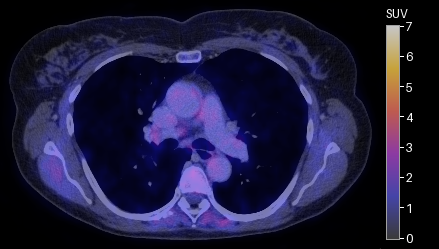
[18F]FDG PET/CT, axial view; PET fused with CT.
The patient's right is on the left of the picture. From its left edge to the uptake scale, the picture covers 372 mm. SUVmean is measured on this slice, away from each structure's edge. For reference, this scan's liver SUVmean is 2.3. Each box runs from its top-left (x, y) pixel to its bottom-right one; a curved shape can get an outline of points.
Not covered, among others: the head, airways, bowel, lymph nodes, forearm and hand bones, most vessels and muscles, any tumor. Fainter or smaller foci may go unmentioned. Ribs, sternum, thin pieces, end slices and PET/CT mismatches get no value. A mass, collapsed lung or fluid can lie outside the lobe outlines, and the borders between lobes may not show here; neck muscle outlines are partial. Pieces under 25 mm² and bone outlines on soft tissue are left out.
The slice passes through the chest.
| Structure | Location | Uptake |
|---|---|---|
| left lower lobe | (213, 138) to (304, 213) | SUVmean about 0.4, well below the liver |
| right lower lobe | (87, 148) to (190, 211) | SUVmean about 0.5, well below the liver |
| left upper lobe | (197, 49) to (306, 150) | SUVmean about 0.5, well below the liver |
| right upper lobe | (74, 57) to (195, 157) | SUVmean about 0.4, well below the liver |
| aorta | (165, 83) to (198, 117) and (207, 155) to (230, 181) | SUVmean about 1.7, below the liver |
| pulmonary artery | (199, 96) to (245, 154) | SUVmean about 1.6, below the liver |
| left deep back muscles | (199, 212) to (226, 227) | SUVmean about 2.0 |
| right deep back muscles | (164, 212) to (189, 227) | SUVmean about 1.5 |
| left scapula | outline (331, 142) (337, 145) (338, 150) (327, 156) (323, 169) (294, 203) (302, 187) (312, 180) (322, 166) (325, 150) | - |
| right scapula | outline (48, 141) (52, 142) (61, 154) (68, 175) (79, 184) (89, 201) (67, 178) (60, 158) (44, 151) (45, 144) | - |
| sternum | (176, 50) to (201, 62) | - |
| vertebrae (parts of two levels) | (179, 166) to (210, 193) and (177, 197) to (189, 207) and (199, 200) to (209, 207) and (181, 206) to (209, 221) | - |
| right ribs | (94, 52) to (127, 71) and (70, 86) to (79, 102) and (67, 115) to (73, 134) and outline (84, 160) (107, 201) (128, 214) (147, 214) (163, 207) (172, 199) (176, 189) (179, 197) (160, 218) (127, 218) (111, 210) (97, 196) (85, 173) | - |
| left ribs | (262, 54) to (287, 70) and (301, 86) to (310, 104) and (307, 120) to (312, 144) and outline (294, 179) (286, 198) (272, 213) (247, 221) (226, 217) (212, 205) (207, 196) (210, 190) (219, 205) (235, 214) (255, 214) (272, 205) | - |